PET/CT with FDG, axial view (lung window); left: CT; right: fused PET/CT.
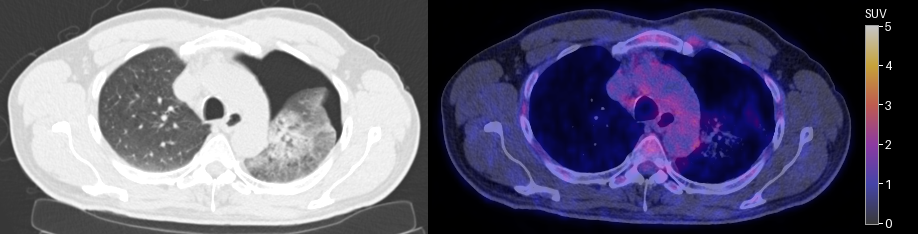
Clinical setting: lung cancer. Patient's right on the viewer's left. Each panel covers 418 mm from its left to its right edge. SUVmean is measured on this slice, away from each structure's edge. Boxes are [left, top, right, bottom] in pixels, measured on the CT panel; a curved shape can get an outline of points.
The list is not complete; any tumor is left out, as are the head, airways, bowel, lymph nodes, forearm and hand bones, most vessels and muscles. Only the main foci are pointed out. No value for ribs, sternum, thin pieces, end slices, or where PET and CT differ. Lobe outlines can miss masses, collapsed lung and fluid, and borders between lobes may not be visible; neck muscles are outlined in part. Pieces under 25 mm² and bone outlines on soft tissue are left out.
Chest.
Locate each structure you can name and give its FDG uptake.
On this slice:
Upper lobe of the left lung: outline 273,51 287,52 327,77 338,96 340,130 337,133 323,105 328,95 324,85 299,90 271,116 267,94 256,75 234,57 244,54 260,60; mean SUV 0.3
Upper lobe of the right lung: [99, 48, 210, 171]; mean SUV 0.5
Aorta: [204, 65, 267, 156]; mean SUV 1.4
Left paraspinal muscles: [217, 188, 252, 207]; mean SUV 0.8
Right paraspinal muscles: [176, 186, 207, 205]; mean SUV 0.6
Left scapula: outline 374,127 380,129 379,139 371,144 363,160 331,190 332,201 310,208 310,202 318,199 363,156 368,133
Right scapula: outline 61,121 69,125 71,143 76,153 94,168 104,184 125,190 126,199 113,192 92,194 83,189 84,186 94,185 97,177 91,167 72,152 68,136 52,129; mean SUV 0.8
Sternum: [192, 30, 251, 51]
Vertebrae (parts of two levels): [199, 135, 235, 167] and [177, 165, 210, 187] and [217, 171, 235, 181] and [222, 178, 232, 185] and [211, 180, 215, 197] and [233, 182, 249, 193] and [211, 200, 213, 210]; mean SUV 1.7
Right ribs: [125, 45, 146, 59] and [93, 72, 106, 97] and [90, 117, 99, 142] and outline 196,157 197,166 172,184 137,182 114,165 118,163 137,171 163,174 184,168
Left ribs: [282, 45, 310, 62] and [333, 77, 347, 102] and [341, 118, 350, 150] and outline 328,161 326,173 315,184 296,193 256,192 233,169 236,162 255,180 289,185 309,177